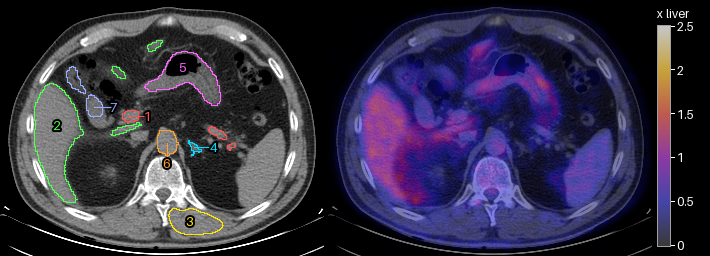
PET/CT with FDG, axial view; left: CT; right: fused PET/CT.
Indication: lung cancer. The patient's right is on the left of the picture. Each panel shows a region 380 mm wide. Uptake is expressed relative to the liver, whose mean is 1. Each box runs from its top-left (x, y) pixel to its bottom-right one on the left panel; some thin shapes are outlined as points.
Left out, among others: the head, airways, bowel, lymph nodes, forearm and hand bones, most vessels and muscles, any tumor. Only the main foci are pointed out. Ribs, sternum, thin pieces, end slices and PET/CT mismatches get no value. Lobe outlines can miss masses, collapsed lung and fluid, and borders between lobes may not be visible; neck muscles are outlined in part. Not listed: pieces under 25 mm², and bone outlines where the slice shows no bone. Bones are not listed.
The slice passes through the abdomen.
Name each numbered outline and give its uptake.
1: portal and splenic vein
2: liver, mean uptake on this slice 1.1 times the whole liver's mean
3: left deep back muscles, mean uptake 0.2 times the liver's
4: left adrenal gland
5: stomach, mean uptake 0.6 times the liver's
6: aorta, mean uptake 0.6 times the liver's
7: gallbladder
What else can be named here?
Right adrenal gland: (125, 139) to (138, 147)
Right kidney: (108, 168) to (114, 175)
Spleen: (236, 129) to (284, 206); mean uptake 0.6 times the liver's
Inferior vena cava: (130, 130) to (147, 141)
Right deep back muscles: (103, 207) to (159, 233); mean uptake 0.3 times the liver's